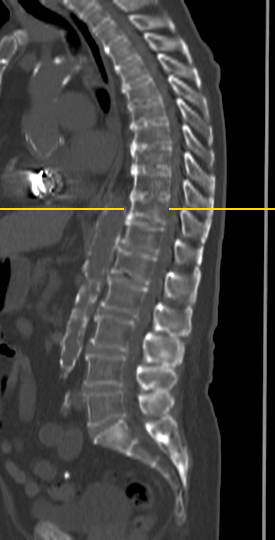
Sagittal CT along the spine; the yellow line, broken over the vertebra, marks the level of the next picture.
The line crosses the T11 vertebral body.
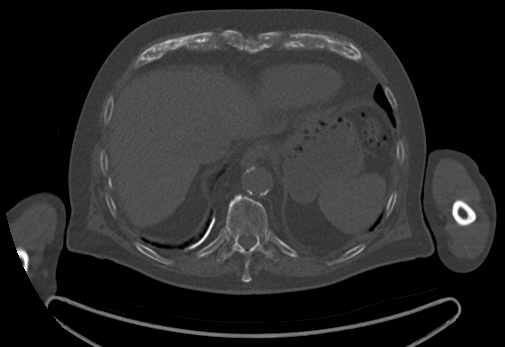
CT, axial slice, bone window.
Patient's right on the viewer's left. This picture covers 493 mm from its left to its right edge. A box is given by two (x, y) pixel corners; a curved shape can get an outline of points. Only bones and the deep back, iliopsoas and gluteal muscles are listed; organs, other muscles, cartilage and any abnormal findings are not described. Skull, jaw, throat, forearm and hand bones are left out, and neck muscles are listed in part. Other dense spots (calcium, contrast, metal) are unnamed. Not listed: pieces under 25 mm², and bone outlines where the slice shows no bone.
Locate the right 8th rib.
At (101, 151)-(106, 175).
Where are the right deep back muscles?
At (184, 257)-(242, 276).
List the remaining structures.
Left 10th rib: (328, 245)-(364, 264)
Left deep back muscles: (252, 257)-(314, 276)
Right 7th rib: (104, 97)-(113, 124)
T11 vertebra: (217, 196)-(277, 261)
Right humerus: (17, 248)-(27, 257)
Left 11th rib: (269, 232)-(296, 257)
Right 11th rib: (198, 231)-(225, 256)
Right 9th rib: (106, 196)-(116, 218)
Left 6th rib: (332, 42)-(360, 59)
Left 9th rib: (386, 193)-(396, 218)
Part of T10: (241, 257)-(251, 281)
Left humerus: (452, 199)-(475, 226)
Sternum: (240, 38)-(262, 51)
Right 6th rib: (134, 42)-(168, 67)
Right 10th rib: (135, 243)-(173, 264)
Left 8th rib: (397, 142)-(404, 164)
Left 7th rib: (385, 88)-(396, 108)